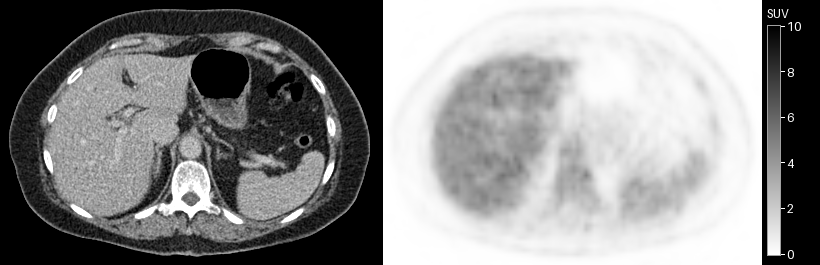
[18F]FDG PET/CT, transverse slice; left: CT; right: PET, darker meaning more uptake.
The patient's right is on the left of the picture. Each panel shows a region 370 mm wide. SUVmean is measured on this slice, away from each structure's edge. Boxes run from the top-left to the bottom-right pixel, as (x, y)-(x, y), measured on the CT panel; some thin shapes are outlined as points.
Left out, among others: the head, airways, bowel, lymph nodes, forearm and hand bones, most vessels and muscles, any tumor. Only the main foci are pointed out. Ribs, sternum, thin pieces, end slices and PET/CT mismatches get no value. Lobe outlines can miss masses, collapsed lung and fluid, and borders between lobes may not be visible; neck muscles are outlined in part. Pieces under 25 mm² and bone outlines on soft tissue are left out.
Abdominal level.
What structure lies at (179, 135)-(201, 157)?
Aorta, SUVmean 3.0.
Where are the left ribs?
At (311, 75)-(324, 93) and (327, 117)-(335, 136) and (324, 163)-(333, 184) and (280, 209)-(301, 222) and (223, 209)-(239, 222).
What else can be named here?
Spleen: (236, 151)-(324, 219); SUVmean 2.8
Vertebra: (163, 162)-(219, 216); SUVmean 3.3
Stomach: (190, 48)-(250, 130); SUVmean 0.3
Left deep back muscles: (194, 214)-(244, 239); SUVmean 1.2
Liver: (50, 54)-(193, 216); SUVmean 3.9
Left adrenal gland: (217, 148)-(226, 157)
Inferior vena cava: (151, 123)-(178, 144); SUVmean 2.6
Right adrenal gland: (154, 145)-(162, 176)
Right ribs: (68, 68)-(81, 82) and (48, 106)-(55, 122) and (43, 151)-(52, 173) and (71, 205)-(92, 218) and (136, 206)-(155, 218)
Right deep back muscles: (123, 214)-(186, 236); SUVmean 1.1
Portal and splenic vein: (110, 106)-(136, 133) and (251, 154)-(281, 167)